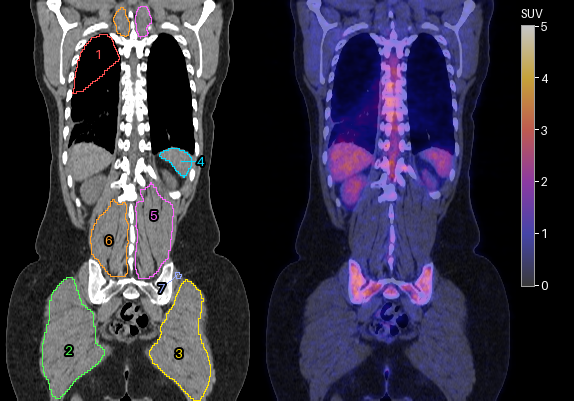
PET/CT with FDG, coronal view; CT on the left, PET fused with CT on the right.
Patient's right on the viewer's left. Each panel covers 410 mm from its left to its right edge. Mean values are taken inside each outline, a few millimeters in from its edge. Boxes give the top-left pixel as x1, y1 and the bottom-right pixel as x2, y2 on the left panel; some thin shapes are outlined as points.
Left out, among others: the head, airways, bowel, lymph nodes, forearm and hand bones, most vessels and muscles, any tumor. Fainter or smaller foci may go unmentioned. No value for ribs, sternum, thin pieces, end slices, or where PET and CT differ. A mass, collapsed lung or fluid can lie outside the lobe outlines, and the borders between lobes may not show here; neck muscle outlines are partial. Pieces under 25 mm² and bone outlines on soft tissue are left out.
The plane lies in the back part of the trunk.
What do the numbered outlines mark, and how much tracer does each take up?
1: upper lobe of the right lung, mean SUV 0.5
2: right gluteus maximus, mean SUV 0.4
3: left gluteus maximus, mean SUV 0.4
4: spleen, mean SUV 2.0
5: left paraspinal muscles, mean SUV 0.5
6: right paraspinal muscles, mean SUV 0.6
7: left gluteus medius
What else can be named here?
Left kidney: x1=162 y1=171 x2=176 y2=186
Right kidney: x1=79 y1=176 x2=104 y2=203
Liver: x1=68 y1=142 x2=111 y2=179; mean SUV 2.3
Lower lobe of the left lung: x1=147 y1=34 x2=193 y2=153; mean SUV 0.6
Lower lobe of the right lung: x1=69 y1=60 x2=119 y2=153; mean SUV 0.7
Right gluteus medius: x1=77 y1=262 x2=88 y2=288
Left iliac bone: x1=155 y1=262 x2=172 y2=303; mean SUV 2.2
Right iliac bone: x1=88 y1=259 x2=104 y2=303; mean SUV 2.4
Sacrum: outline 131,277 136,281 151,283 151,286 159,292 159,303 152,303 148,294 132,280 129,280 120,289 112,293 107,301 103,301 101,290 107,286 110,279 116,283 119,279 130,279 and x1=123 y1=287 x2=137 y2=297; mean SUV 2.2
Left scapula: outline 206,0 211,0 214,6 197,32 201,49 201,70 200,76 197,76 199,43 196,34 185,25 185,22 195,24 199,20; mean SUV 0.9
Right scapula: outline 48,0 59,0 59,12 64,20 66,22 76,22 73,27 65,32 61,45 61,74 64,81 60,81 60,45 63,30 54,11 47,5; mean SUV 0.9
Vertebrae (parts of 17 levels): x1=129 y1=11 x2=132 y2=18 and x1=131 y1=22 x2=133 y2=27 and x1=129 y1=30 x2=136 y2=38 and x1=118 y1=36 x2=149 y2=50 and x1=124 y1=49 x2=129 y2=57 and x1=136 y1=49 x2=141 y2=57 and x1=124 y1=66 x2=129 y2=78 and x1=137 y1=66 x2=140 y2=78 and x1=124 y1=81 x2=142 y2=93 and x1=124 y1=94 x2=142 y2=108 and x1=126 y1=109 x2=133 y2=121 and x1=135 y1=109 x2=142 y2=121 and x1=124 y1=124 x2=131 y2=136 and x1=138 y1=124 x2=143 y2=134 and x1=124 y1=141 x2=128 y2=151 and x1=138 y1=141 x2=144 y2=151 and x1=121 y1=157 x2=127 y2=171 and x1=135 y1=157 x2=145 y2=177 and x1=112 y1=174 x2=136 y2=200 and x1=140 y1=174 x2=144 y2=186 and x1=118 y1=195 x2=121 y2=201 and x1=128 y1=204 x2=133 y2=222 and x1=130 y1=225 x2=134 y2=241 and x1=129 y1=244 x2=133 y2=254 and x1=128 y1=257 x2=132 y2=269; mean SUV 1.9
Right ribs: x1=84 y1=22 x2=107 y2=35 and x1=110 y1=34 x2=117 y2=42 and x1=75 y1=41 x2=84 y2=50 and x1=118 y1=49 x2=122 y2=55 and x1=71 y1=56 x2=78 y2=65 and x1=121 y1=62 x2=124 y2=68 and x1=68 y1=73 x2=73 y2=81 and x1=121 y1=77 x2=123 y2=83 and x1=66 y1=90 x2=70 y2=102 and x1=65 y1=109 x2=69 y2=119 and x1=120 y1=124 x2=123 y2=130 and x1=63 y1=127 x2=67 y2=138 and x1=118 y1=139 x2=122 y2=149 and x1=63 y1=152 x2=65 y2=162 and x1=115 y1=159 x2=119 y2=168 and x1=67 y1=176 x2=70 y2=186 and x1=76 y1=199 x2=78 y2=205
Left ribs: x1=161 y1=22 x2=177 y2=29 and x1=149 y1=36 x2=156 y2=42 and x1=175 y1=36 x2=186 y2=44 and x1=144 y1=49 x2=148 y2=55 and x1=183 y1=51 x2=189 y2=57 and x1=141 y1=62 x2=145 y2=70 and x1=187 y1=66 x2=192 y2=74 and x1=141 y1=77 x2=145 y2=85 and x1=190 y1=81 x2=195 y2=91 and x1=143 y1=90 x2=145 y2=98 and x1=192 y1=99 x2=196 y2=111 and x1=143 y1=105 x2=146 y2=113 and x1=193 y1=118 x2=196 y2=130 and x1=144 y1=124 x2=148 y2=130 and x1=195 y1=142 x2=198 y2=155 and x1=146 y1=142 x2=150 y2=149 and x1=146 y1=165 x2=154 y2=177 and x1=190 y1=169 x2=194 y2=179 and x1=171 y1=191 x2=179 y2=198